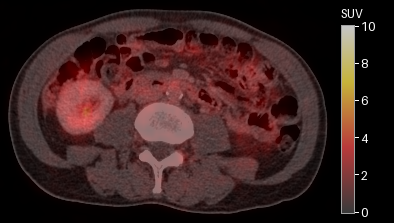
PET/CT with FDG, transverse slice; PET fused with CT.
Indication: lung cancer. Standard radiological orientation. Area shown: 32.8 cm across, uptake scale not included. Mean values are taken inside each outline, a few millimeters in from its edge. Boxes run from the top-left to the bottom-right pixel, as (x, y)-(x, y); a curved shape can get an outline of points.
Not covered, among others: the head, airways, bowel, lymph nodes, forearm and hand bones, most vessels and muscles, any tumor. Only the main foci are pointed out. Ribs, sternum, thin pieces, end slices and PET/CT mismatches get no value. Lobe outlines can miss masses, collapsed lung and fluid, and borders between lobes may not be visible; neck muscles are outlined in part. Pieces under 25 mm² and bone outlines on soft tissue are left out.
Abdominal level.
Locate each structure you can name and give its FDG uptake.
| Structure | Location | Uptake |
|---|---|---|
| right kidney | (56, 80)-(112, 134) | SUVmean 2.6 |
| aorta | (165, 86)-(181, 100) | - |
| inferior vena cava | (136, 89)-(161, 102) | - |
| left deep back muscles | (165, 161)-(229, 202) | SUVmean 0.8 |
| right deep back muscles | (90, 158)-(152, 196) | SUVmean 0.7 |
| left psoas | (196, 113)-(228, 151) | SUVmean 0.7 |
| right psoas | (95, 106)-(134, 143) | SUVmean 0.7 |
| vertebra | (135, 103)-(192, 143) and outline (145, 150) (148, 150) (156, 161) (164, 160) (173, 154) (178, 161) (177, 165) (165, 166) (161, 170) (160, 191) (155, 193) (153, 167) (139, 159) (139, 155) | - |
Increased uptake in or close to the right kidney lies at (83, 108)-(89, 116); peak SUV 4.5 in this picture.